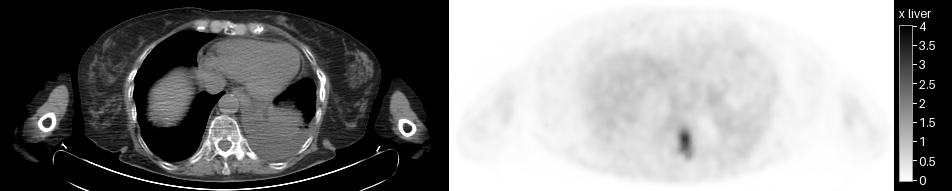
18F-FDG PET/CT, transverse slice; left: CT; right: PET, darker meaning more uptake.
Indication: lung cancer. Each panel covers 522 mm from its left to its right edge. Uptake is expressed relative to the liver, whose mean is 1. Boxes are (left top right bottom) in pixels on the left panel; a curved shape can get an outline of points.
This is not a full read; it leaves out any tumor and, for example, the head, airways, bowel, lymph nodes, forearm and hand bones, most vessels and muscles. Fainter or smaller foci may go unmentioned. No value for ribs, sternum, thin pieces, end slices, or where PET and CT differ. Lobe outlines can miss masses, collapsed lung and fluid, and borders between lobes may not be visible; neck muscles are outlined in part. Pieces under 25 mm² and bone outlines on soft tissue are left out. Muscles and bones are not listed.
Lower chest and upper abdomen.
| Structure | Location | Uptake |
|---|---|---|
| liver | (150 71 191 125) and (198 71 209 79) | - |
| left lower lobe | (276 79 315 127) | - |
| right lower lobe | outline 179,41 196,47 195,62 191,65 174,65 151,82 143,95 145,119 159,128 175,127 187,115 198,94 223,93 210,108 199,143 190,156 168,161 153,152 144,142 133,93 136,82 157,53 | - |
| right middle lobe | outline 182,31 201,32 211,37 197,49 183,40 162,48 136,81 134,77 147,55 162,41 | - |
| spleen | (271 108 300 125) | - |
| myocardium | outline 277,43 289,44 297,50 300,57 298,70 277,92 265,97 255,95 246,81 261,53 | - |
| right atrium | (205 57 223 73) | - |
| left ventricle | (262 49 295 83) | mean uptake 0.5 times the liver's |
| right ventricle | (215 40 272 81) | mean uptake 0.6 times the liver's |
| aorta | (219 94 238 113) | mean uptake 0.9 times the liver's |
| inferior vena cava | (205 73 224 93) | mean uptake 0.8 times the liver's |
Focal uptake in the spine, at (231 131 240 150): peak uptake 3.2 times the liver's mean.